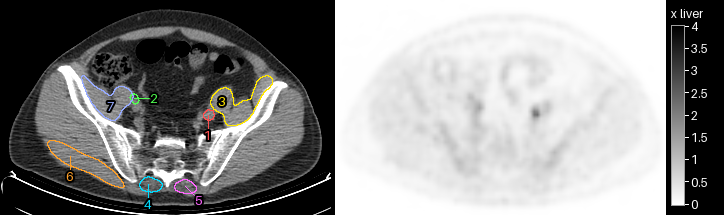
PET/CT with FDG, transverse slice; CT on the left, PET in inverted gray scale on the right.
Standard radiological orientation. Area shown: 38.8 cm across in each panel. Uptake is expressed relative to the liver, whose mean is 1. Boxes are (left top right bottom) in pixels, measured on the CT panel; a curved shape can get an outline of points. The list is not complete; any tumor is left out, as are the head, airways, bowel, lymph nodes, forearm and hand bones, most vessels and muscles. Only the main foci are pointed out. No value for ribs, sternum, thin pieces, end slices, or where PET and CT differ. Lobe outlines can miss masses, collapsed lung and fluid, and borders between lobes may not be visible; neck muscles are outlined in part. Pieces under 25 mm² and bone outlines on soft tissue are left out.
The slice passes through the pelvis.
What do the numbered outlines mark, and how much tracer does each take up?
1: left iliac vein
2: right iliac artery
3: left iliopsoas, mean uptake 0.3 times the liver's
4: right deep back muscles, mean uptake 0.4 times the liver's
5: left deep back muscles, mean uptake 0.4 times the liver's
6: right gluteus maximus, mean uptake 0.4 times the liver's
7: right iliopsoas, mean uptake 0.4 times the liver's
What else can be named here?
Left iliac artery: (207 103 214 109)
Right iliac vein: (132 103 140 111)
Left gluteus maximus: outline 276,153 279,156 273,162 253,175 223,188 211,189 231,169; mean uptake 0.3 times the liver's
Left gluteus medius: outline 294,98 298,99 301,109 300,133 296,141 231,165 235,152 251,137 279,120; mean uptake 0.3 times the liver's
Right gluteus medius: (37 85 104 155); mean uptake 0.4 times the liver's
Left gluteus minimus: outline 282,90 287,90 292,96 282,116 266,128 252,133 270,116; mean uptake 0.3 times the liver's
Right gluteus minimus: outline 57,76 62,79 69,99 92,125 92,129 67,114 59,103 53,85; mean uptake 0.4 times the liver's
Left ilium: outline 279,81 286,86 279,91 268,117 240,140 220,173 208,184 202,185 200,182 220,138 220,132 249,119 267,89; mean uptake 0.7 times the liver's
Right ilium: outline 60,66 68,66 75,73 95,110 119,127 119,135 126,146 134,181 129,181 117,170 98,128 74,104 66,79 58,70; mean uptake 0.7 times the liver's
Sacrum: (120 129 220 186); mean uptake 0.6 times the liver's